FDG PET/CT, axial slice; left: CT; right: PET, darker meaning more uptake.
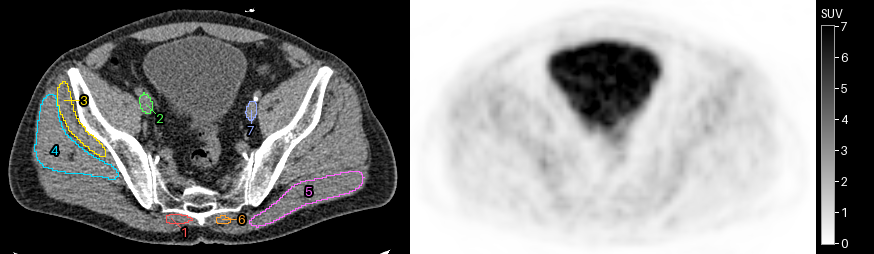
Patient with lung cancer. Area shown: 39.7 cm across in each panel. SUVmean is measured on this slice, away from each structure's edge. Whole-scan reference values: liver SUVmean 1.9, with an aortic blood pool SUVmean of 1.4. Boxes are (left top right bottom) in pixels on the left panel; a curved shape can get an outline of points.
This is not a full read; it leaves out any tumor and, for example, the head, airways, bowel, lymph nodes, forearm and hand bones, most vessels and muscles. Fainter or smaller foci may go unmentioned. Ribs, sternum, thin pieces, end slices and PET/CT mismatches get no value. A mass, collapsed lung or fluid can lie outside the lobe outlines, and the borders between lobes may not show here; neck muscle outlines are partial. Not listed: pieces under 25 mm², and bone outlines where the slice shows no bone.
The slice passes through the pelvis.
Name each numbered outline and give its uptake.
1: right deep back muscles
2: right iliac vein
3: right gluteus minimus, SUVmean 1.3
4: right gluteus medius, SUVmean 1.0
5: left gluteus maximus, SUVmean 0.7
6: left deep back muscles
7: left iliac vein
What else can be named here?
Urinary bladder: (146 37 242 136); peak above SUV 7, the top of the scale
Left iliac artery: (253 91 261 100)
Right iliac artery: (134 86 142 96)
Right gluteus maximus: outline 42,169 108,184 150,215 156,221 156,227 137,227 84,203 57,196 40,180; SUVmean 0.8
Left gluteus medius: (285 94 364 180); SUVmean 0.9
Left gluteus minimus: outline 333,78 342,84 345,93 332,128 305,150 297,150 297,144 322,117 326,84; SUVmean 1.0
Left iliopsoas: (257 66 316 131); SUVmean 1.0
Right iliopsoas: (85 72 139 131); SUVmean 1.2
Left ilium: outline 325,66 332,73 325,84 315,126 293,146 261,202 258,205 249,203 249,177 256,152 269,135 294,116 320,67; SUVmean 1.6
Right ilium: outline 72,67 78,69 102,116 112,126 135,138 147,157 152,183 152,202 147,208 129,188 108,147 89,133 80,120 68,74; SUVmean 1.7
Sacrum: outline 251,157 247,203 243,203 238,211 209,214 204,222 199,223 193,216 163,211 162,206 154,202 149,158 153,163 155,161 165,190 179,200 183,192 193,186 216,192 219,197 232,194; SUVmean 1.0